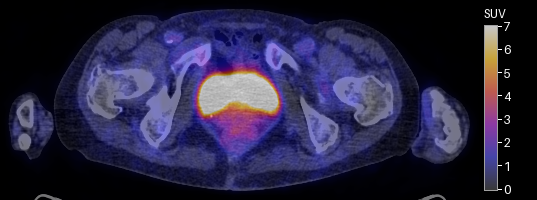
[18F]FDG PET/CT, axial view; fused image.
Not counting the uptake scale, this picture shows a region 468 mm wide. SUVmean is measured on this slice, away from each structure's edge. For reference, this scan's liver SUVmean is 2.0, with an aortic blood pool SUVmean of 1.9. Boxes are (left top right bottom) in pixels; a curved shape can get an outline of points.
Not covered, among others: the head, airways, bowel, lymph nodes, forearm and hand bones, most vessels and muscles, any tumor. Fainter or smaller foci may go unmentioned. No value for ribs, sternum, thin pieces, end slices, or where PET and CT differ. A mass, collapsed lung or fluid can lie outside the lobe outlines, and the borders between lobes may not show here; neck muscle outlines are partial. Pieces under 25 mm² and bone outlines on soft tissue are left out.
The slice passes through the pelvis.
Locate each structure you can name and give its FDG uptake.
[{"structure": "bladder", "location": "(199 71 277 110)", "uptake": "peak above the display maximum of SUV 7"}, {"structure": "left femoral artery", "location": "(306 39 314 50)"}, {"structure": "right femoral artery", "location": "(164 31 174 42)"}, {"structure": "left femoral vein", "location": "(294 42 308 55)"}, {"structure": "right femoral vein", "location": "(174 34 182 41)"}, {"structure": "left gluteus maximus", "location": "outline 369,130 379,131 379,138 373,144 334,163 314,169 268,172 254,169 255,159 267,151 288,150 301,156 322,157 355,134", "uptake": "mean SUV 0.8"}, {"structure": "right gluteus maximus", "location": "outline 93,117 122,123 130,133 155,150 200,151 209,157 211,163 205,169 174,166 113,146 95,132", "uptake": "mean SUV 0.8"}, {"structure": "left iliopsoas muscle", "location": "(318 45 353 72)", "uptake": "mean SUV 1.0"}, {"structure": "right iliopsoas muscle", "location": "(135 39 163 61)", "uptake": "mean SUV 0.8"}, {"structure": "left ischium", "location": "(301 97 337 153)", "uptake": "mean SUV 0.9"}, {"structure": "left superior pubic ramus", "location": "(264 42 297 70)", "uptake": "mean SUV 1.5"}, {"structure": "right superior pubic ramus and ischium", "location": "outline 209,42 211,55 208,61 203,66 194,64 183,73 168,133 160,140 159,146 153,146 141,130 141,120 150,110 149,103 163,94 174,95 177,77 172,65 183,54", "uptake": "mean SUV 1.1"}, {"structure": "left femur", "location": "(332 75 392 125)", "uptake": "mean SUV 0.6"}, {"structure": "right femur", "location": "(87 66 155 118)", "uptake": "mean SUV 0.6"}]